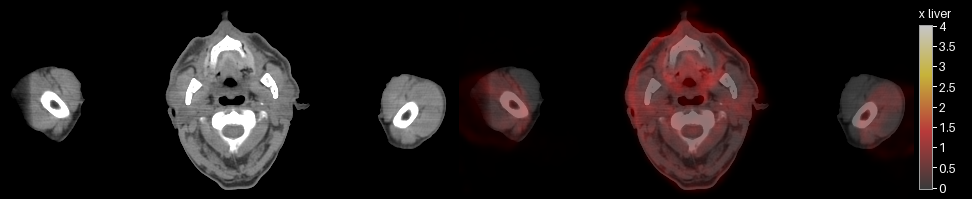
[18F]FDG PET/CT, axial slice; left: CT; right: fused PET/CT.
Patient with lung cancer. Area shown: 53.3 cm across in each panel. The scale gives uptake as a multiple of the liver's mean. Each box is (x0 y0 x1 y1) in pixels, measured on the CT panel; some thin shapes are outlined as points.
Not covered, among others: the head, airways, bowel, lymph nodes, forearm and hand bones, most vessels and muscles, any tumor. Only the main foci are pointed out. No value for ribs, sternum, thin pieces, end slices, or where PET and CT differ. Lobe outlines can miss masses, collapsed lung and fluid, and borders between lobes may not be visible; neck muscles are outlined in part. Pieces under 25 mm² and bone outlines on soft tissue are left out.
Level of the upper cervical spine.
Outlined structures:
- Left humerus: (394 102 417 127); mean uptake 0.5 times the liver's
- Right humerus: (42 91 68 117); mean uptake 0.5 times the liver's
- Cervical vertebrae (parts of two levels): (244 110 254 124) and (212 112 224 127) and (261 112 266 116) and outline 232,112 244,117 251,124 235,151 230,149 228,139 235,140 241,137 245,128 242,124 235,122 224,124 225,116